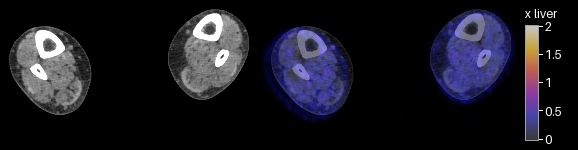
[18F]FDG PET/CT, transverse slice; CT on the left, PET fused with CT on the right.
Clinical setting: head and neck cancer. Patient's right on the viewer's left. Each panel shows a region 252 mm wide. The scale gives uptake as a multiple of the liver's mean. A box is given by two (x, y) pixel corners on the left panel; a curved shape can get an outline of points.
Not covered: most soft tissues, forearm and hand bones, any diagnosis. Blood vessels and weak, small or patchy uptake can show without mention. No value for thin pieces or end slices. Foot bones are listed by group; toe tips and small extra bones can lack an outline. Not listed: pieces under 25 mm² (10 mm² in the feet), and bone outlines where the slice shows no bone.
The slice passes through the lower legs.
| Structure | Location | Uptake |
|---|---|---|
| left fibula | (215, 49)-(228, 66) | - |
| right fibula | (31, 63)-(46, 80) | - |
| left tibia | (193, 13)-(222, 41) | mean uptake 0.1 times the liver's |
| right tibia | (35, 30)-(63, 59) | mean uptake 0.1 times the liver's |